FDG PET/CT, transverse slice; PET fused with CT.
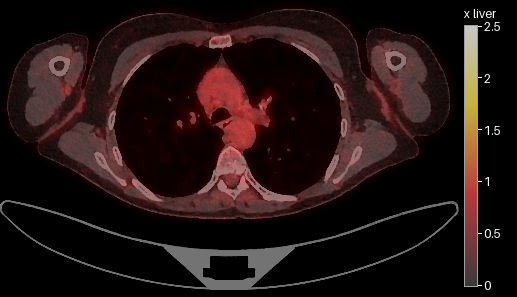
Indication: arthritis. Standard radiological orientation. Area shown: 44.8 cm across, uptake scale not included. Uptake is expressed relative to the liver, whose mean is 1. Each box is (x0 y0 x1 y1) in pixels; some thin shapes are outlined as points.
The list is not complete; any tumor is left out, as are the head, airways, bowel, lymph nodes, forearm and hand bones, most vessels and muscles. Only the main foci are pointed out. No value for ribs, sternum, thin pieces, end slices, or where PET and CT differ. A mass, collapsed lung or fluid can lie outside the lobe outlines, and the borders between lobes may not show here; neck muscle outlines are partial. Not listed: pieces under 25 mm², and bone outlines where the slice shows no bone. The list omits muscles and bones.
The slice passes through the chest.
Left lower lobe, (245 129 339 194), mean uptake 0.1 times the liver's. Right lower lobe, (139 129 222 197), mean uptake 0.1 times the liver's. Left upper lobe (223 38 340 134): mean uptake 0.1 times the liver's. The right upper lobe is at (114 44 221 179), mean uptake 0.1 times the liver's. Aorta (206 67 239 100) and (229 121 256 148): mean uptake 0.8 times the liver's.